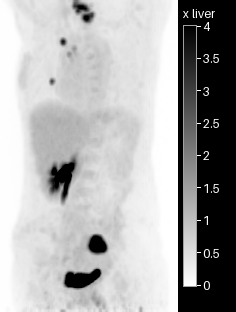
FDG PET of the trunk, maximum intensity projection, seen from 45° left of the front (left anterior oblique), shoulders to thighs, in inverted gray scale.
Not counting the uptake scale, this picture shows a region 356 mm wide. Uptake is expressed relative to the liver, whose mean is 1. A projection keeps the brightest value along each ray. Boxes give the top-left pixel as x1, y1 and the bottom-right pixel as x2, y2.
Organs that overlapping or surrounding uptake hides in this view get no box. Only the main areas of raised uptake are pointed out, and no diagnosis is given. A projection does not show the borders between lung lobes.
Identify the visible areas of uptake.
Liver x1=28 y1=102 x2=107 y2=177: projected value about 1.1 x the liver's mean. Spleen, x1=110 y1=110 x2=141 y2=157, projected value about 0.7 x the liver's mean. The right kidney is at x1=39 y1=149 x2=85 y2=200, peak above 4 times the liver's mean, the top of the scale. Urinary bladder, x1=61 y1=266 x2=103 y2=290, peak above 4 times the liver's mean, the top of the scale.
There is a focus of increased uptake in the chest, near the midline (peak above 4 times the liver's mean, the top of the scale), at x1=71 y1=0 x2=94 y2=22. Focal uptake in the right lung field, in or next to the right upper lobe, at x1=60 y1=37 x2=66 y2=44: peak uptake 3.7 times the liver's mean. Focal uptake in the right lung field, in or next to the right middle lobe, at x1=49 y1=77 x2=54 y2=84: peak uptake 2.9 times the liver's mean. Focal uptake in the right lung field, in or next to the right upper lobe, at x1=67 y1=52 x2=72 y2=57: peak uptake 1.8 times the liver's mean.
Further areas of uptake project over the abdomen or pelvis at x1=86 y1=234 x2=108 y2=255; peak above 4 times the liver's mean, the top of the scale.